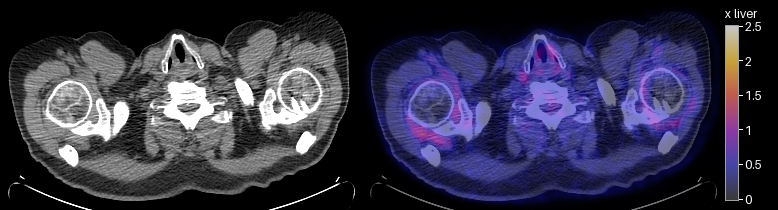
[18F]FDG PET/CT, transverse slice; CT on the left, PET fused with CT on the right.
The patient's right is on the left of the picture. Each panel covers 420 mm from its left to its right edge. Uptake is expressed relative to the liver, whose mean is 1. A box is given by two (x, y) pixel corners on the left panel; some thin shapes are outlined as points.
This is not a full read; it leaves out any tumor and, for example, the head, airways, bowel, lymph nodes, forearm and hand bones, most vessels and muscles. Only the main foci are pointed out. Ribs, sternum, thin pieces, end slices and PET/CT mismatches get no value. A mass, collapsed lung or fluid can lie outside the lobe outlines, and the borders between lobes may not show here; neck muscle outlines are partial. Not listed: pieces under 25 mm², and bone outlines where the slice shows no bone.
Lower neck.
Left deep back muscles (part) (196, 120)-(219, 152): mean uptake 0.4 times the liver's. Right deep back muscles (part), (157, 122)-(182, 151), mean uptake 0.5 times the liver's. Left clavicle: (236, 80)-(253, 104). The right clavicle is at (111, 103)-(127, 135). Left humerus, (277, 67)-(322, 114), mean uptake 0.3 times the liver's. Right humerus (46, 80)-(91, 128): mean uptake 0.3 times the liver's. Left scapula (260, 90)-(306, 129) and (297, 131)-(315, 152): mean uptake 0.5 times the liver's. The right scapula is at (69, 99)-(110, 139) and (59, 145)-(77, 165), mean uptake 0.5 times the liver's. Vertebrae (parts of three levels) at (169, 82)-(202, 91) and (150, 89)-(226, 129) and (212, 111)-(227, 122) and (152, 117)-(159, 124).